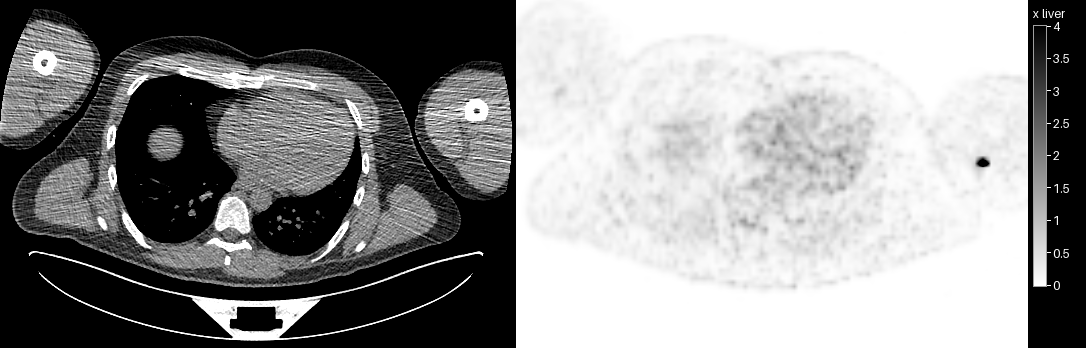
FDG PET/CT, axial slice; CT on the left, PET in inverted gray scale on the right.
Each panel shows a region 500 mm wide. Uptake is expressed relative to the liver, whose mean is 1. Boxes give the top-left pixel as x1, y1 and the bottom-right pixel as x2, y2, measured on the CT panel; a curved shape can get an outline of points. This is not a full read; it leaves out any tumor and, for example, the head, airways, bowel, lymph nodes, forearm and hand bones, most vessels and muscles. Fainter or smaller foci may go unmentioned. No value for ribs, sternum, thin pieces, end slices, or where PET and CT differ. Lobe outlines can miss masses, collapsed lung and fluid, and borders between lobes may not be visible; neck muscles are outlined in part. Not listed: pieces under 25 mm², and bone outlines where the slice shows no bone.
Chest.
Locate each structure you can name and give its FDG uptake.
Lower lobe of the left lung x1=252 y1=197 x2=343 y2=256: about 0.5 x liver. The lower lobe of the right lung is at x1=116 y1=143 x2=231 y2=243, about 0.4 x liver. Middle lobe of the right lung, x1=115 y1=75 x2=232 y2=151, about 0.3 x liver. The upper lobe of the left lung is at outline 356,137 360,149 360,176 344,216 334,206 305,199 338,179 348,165, about 0.3 x liver. Heart muscle outline 326,110 339,112 350,124 353,133 350,157 344,169 330,183 308,194 295,194 289,191 288,184 310,184 334,166 345,141 343,127 336,118 326,118 297,140 281,141 271,148 271,142: about 0.8 x liver. The left atrium is at x1=243 y1=158 x2=287 y2=186, about 0.8 x liver. The right atrium is at x1=218 y1=109 x2=265 y2=161, about 0.9 x liver. Left ventricle, x1=271 y1=119 x2=344 y2=184, about 0.9 x liver. The right ventricle is at x1=249 y1=92 x2=327 y2=143, about 0.9 x liver. Aorta, x1=249 y1=191 x2=272 y2=213, about 0.7 x liver. Left paraspinal muscles x1=232 y1=252 x2=276 y2=272: about 0.2 x liver. Right paraspinal muscles x1=183 y1=246 x2=223 y2=265: about 0.2 x liver. Left humerus, x1=464 y1=99 x2=488 y2=121, about 0.3 x liver. The right humerus is at x1=33 y1=50 x2=56 y2=75, about 0.2 x liver. The left scapula is at x1=356 y1=243 x2=363 y2=250. Right scapula at x1=98 y1=218 x2=105 y2=228. The sternum is at x1=233 y1=73 x2=263 y2=88. The vertebrae (parts of two levels) are at x1=215 y1=196 x2=248 y2=232 and x1=209 y1=238 x2=250 y2=251 and x1=224 y1=256 x2=230 y2=263, about 0.7 x liver. Right ribs at x1=181 y1=67 x2=191 y2=75 and x1=127 y1=76 x2=146 y2=94 and x1=107 y1=125 x2=114 y2=148 and x1=109 y1=165 x2=116 y2=188 and x1=123 y1=212 x2=150 y2=248. Left ribs at x1=346 y1=99 x2=360 y2=124 and x1=361 y1=153 x2=368 y2=172 and x1=354 y1=187 x2=364 y2=204 and x1=312 y1=221 x2=348 y2=260.
A focus of increased uptake lies in or next to an arm or hand, at x1=459 y1=156 x2=473 y2=167; peak above the display maximum of 4 x liver.